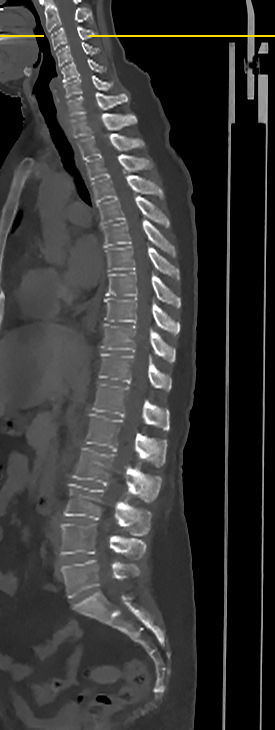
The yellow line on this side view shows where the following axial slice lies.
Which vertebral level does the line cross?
The slice is at C3.
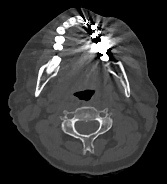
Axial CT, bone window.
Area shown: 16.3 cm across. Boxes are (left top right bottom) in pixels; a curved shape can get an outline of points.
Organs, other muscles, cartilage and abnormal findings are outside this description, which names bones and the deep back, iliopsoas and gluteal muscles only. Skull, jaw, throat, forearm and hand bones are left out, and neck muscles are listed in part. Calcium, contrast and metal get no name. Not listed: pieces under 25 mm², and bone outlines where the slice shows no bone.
Structures:
- C3: (60 106 112 153)